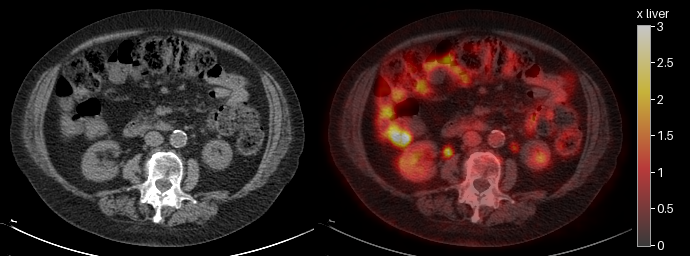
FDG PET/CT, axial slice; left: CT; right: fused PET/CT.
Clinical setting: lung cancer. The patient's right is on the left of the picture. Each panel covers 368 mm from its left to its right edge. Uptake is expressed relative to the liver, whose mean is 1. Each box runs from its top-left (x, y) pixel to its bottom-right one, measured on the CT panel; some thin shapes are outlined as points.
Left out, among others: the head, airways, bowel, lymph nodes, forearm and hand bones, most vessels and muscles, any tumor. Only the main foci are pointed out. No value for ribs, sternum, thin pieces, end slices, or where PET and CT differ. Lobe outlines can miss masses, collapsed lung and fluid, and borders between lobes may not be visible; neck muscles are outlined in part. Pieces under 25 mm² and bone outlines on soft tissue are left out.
The slice passes through the abdomen.
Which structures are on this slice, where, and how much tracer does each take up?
| Structure | Location | Uptake |
|---|---|---|
| left kidney | (202, 140) to (232, 170) | mean uptake 1.1 times the liver's |
| right kidney | (82, 140) to (119, 181) | mean uptake 1.2 times the liver's |
| liver | (61, 117) to (72, 135) | - |
| pancreas | (138, 114) to (154, 120) | - |
| aorta | (170, 130) to (186, 145) | mean uptake 0.8 times the liver's |
| inferior vena cava | (144, 131) to (163, 145) | mean uptake 0.9 times the liver's |
| left deep back muscles | (164, 201) to (213, 226) | mean uptake 0.3 times the liver's |
| right deep back muscles | (102, 196) to (149, 220) | mean uptake 0.3 times the liver's |
| left psoas | (185, 160) to (197, 189) | mean uptake 0.4 times the liver's |
| right psoas | (123, 156) to (139, 181) | mean uptake 0.5 times the liver's |
| vertebrae (parts of two levels) | (133, 153) to (195, 208) and (148, 193) to (160, 221) and (163, 196) to (172, 205) | mean uptake 0.7 times the liver's |
There is increased uptake at (71, 127) to (91, 145), (66, 109) to (73, 116) and (128, 149) to (132, 155) (highest among them: peak above 3 times the liver's mean, the top of the scale).